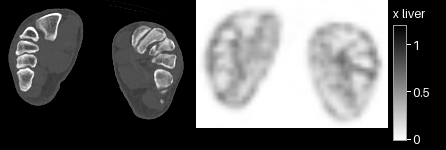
18F-FDG PET/CT, transverse slice (bone window); left: CT; right: PET, darker meaning more uptake.
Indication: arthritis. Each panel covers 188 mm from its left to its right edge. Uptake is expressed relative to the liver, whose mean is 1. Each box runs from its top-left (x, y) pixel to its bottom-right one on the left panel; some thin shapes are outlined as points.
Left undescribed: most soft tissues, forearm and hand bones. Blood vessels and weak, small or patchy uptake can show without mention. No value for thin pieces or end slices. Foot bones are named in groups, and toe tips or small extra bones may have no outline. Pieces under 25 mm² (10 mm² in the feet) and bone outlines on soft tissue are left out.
The slice passes through the ankles or feet.
| Structure | Location | Uptake |
|---|---|---|
| left tarsal and metatarsal bones | (133, 25) to (176, 102) | mean uptake 0.2 times the liver's |
| right metatarsal bones | (16, 13) to (61, 92) | mean uptake 0.2 times the liver's |